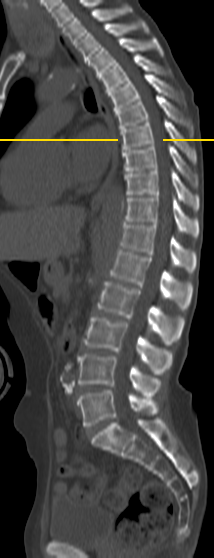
The yellow line on this side view shows where the following axial slice lies.
The line runs through the body of T8.
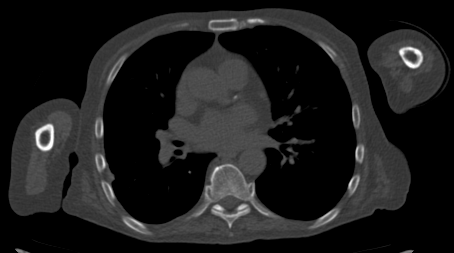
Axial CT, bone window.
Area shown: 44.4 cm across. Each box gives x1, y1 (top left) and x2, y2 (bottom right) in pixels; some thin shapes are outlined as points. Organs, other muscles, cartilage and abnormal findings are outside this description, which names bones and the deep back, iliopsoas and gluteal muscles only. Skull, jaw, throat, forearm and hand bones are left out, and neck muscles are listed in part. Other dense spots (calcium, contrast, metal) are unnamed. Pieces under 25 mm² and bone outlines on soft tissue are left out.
| Structure | Location |
|---|---|
| T8 | x1=210 y1=165 x2=249 y2=201 and x1=211 y1=208 x2=249 y2=227 |
| part of T9 | x1=213 y1=205 x2=222 y2=210 and x1=237 y1=205 x2=247 y2=210 |
| left rib 4 | x1=320 y1=43 x2=335 y2=62 |
| left rib 5 | x1=353 y1=105 x2=359 y2=128 |
| left rib 6 | x1=356 y1=145 x2=363 y2=162 |
| left rib 7 | x1=348 y1=175 x2=358 y2=196 |
| left rib 8 | x1=308 y1=209 x2=338 y2=228 |
| left rib 9 | x1=248 y1=184 x2=270 y2=215 |
| right rib 4 | x1=106 y1=55 x2=124 y2=84 |
| right rib 5 | x1=96 y1=118 x2=102 y2=137 |
| right rib 6 | x1=96 y1=154 x2=104 y2=171 |
| right rib 7 | x1=102 y1=182 x2=115 y2=205 |
| right rib 8 | x1=123 y1=217 x2=152 y2=233 |
| right rib 9 | x1=194 y1=191 x2=212 y2=215 |
| sternum | x1=208 y1=19 x2=239 y2=30 |
| left humerus | x1=398 y1=46 x2=422 y2=68 |
| right humerus | x1=35 y1=122 x2=54 y2=151 |
| left paraspinal muscles | x1=236 y1=215 x2=272 y2=233 |
| right paraspinal muscles | x1=191 y1=217 x2=226 y2=234 |